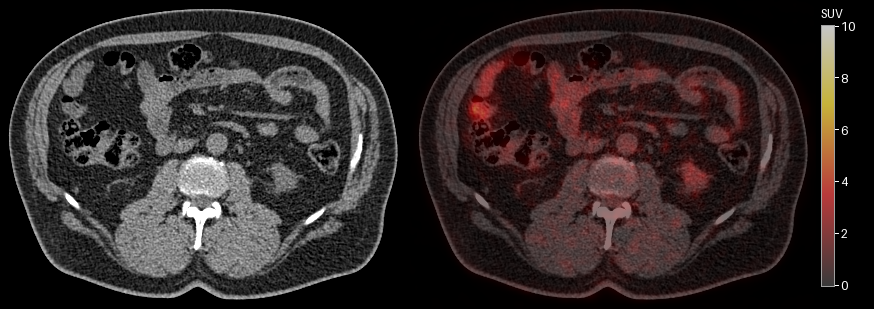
FDG PET/CT, axial view; left: CT; right: fused PET/CT.
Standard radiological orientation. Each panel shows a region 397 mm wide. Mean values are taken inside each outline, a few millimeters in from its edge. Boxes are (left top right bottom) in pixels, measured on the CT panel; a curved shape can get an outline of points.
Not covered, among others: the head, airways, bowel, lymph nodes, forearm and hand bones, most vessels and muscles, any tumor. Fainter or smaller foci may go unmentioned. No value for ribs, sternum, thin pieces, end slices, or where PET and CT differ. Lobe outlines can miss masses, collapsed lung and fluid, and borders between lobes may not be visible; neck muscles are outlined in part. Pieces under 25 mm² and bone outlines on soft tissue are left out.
Abdomen.
Left kidney: (271 163 295 188). Aorta, (207 132 227 154), SUVmean 1.6. Inferior vena cava: (174 139 193 152). The left deep back muscles are at (205 216 277 274), SUVmean 0.7. Right deep back muscles, (119 216 193 272), SUVmean 0.7. Left psoas (228 163 249 206): SUVmean 0.6. Right psoas, (150 161 177 206), SUVmean 0.8. The vertebrae (parts of two levels) are at (191 158 223 165) and (182 201 189 215) and (213 201 221 217) and outline 188,207 195,207 199,212 205,209 215,210 215,215 204,220 201,227 200,245 197,248 194,248 198,232 196,220 192,215 187,214. Right rib: (65 193 78 206). The left ribs are at (351 141 361 166) and (307 207 324 223).